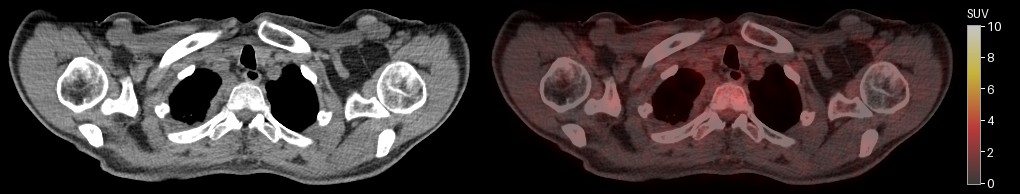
[18F]FDG PET/CT, transverse slice; left: CT; right: fused PET/CT.
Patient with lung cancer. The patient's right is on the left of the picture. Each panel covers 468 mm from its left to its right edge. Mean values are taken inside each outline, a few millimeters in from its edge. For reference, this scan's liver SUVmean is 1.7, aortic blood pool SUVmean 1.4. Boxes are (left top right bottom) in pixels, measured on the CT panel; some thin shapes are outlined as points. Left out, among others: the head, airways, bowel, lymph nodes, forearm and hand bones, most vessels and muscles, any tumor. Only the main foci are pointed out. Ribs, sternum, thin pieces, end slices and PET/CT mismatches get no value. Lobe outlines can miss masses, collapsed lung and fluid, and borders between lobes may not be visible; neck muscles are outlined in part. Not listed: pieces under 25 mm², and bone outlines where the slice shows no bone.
Lower neck and top of the chest.
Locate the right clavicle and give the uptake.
Outline 203,32 219,32 219,35 212,42 159,68 169,49 183,39; SUVmean about 0.9.
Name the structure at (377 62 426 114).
Left humerus, SUVmean about 0.7.
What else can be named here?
Left thyroid lobe: (249 40 269 64)
Right deep back muscles: (210 132 240 155); SUVmean about 0.8
Right upper lobe: (170 70 219 121); SUVmean about 0.5, well below the liver
Left scapula: (345 93 391 118) and (377 129 395 156); SUVmean about 1.0
Left deep back muscles: (249 133 275 157); SUVmean about 0.6
Left upper lobe: (267 67 317 129); SUVmean about 0.4, well below the liver
Left clavicle: (259 22 311 54); SUVmean about 1.0
Right ribs: (178 65 194 80) and (156 104 169 117) and outline 224,108 227,110 224,118 203,137 187,142 169,138 170,134 200,127
Right humerus: (57 57 107 112); SUVmean about 0.6
Vertebrae (parts of two levels): (227 82 265 109) and (210 113 240 138) and (250 115 277 141); SUVmean about 2.2
Right scapula: (98 79 137 116) and (79 123 102 146); SUVmean about 1.1
Left ribs: (301 67 315 83) and outline 266,107 277,122 310,140 310,143 298,145 280,136 264,114 and (316 112 331 124)
Right thyroid lobe: (231 39 248 57)